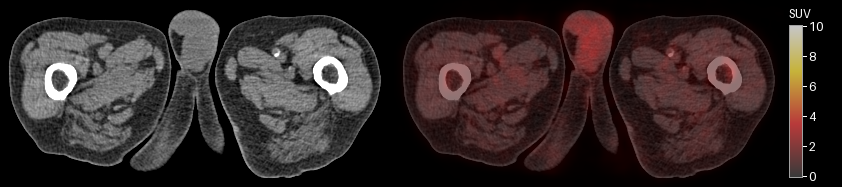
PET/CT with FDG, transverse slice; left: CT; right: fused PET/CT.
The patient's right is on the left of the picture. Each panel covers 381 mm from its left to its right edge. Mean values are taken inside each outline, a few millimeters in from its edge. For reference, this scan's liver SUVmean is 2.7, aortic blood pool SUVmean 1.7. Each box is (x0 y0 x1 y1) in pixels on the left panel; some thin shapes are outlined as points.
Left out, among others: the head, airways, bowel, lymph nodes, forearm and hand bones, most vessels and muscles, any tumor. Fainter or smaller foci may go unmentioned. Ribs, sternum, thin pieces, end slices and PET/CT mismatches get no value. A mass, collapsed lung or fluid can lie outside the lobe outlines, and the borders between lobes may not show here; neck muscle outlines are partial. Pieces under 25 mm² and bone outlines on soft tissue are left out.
Level of the upper thighs, below the pelvic bones.
On this slice:
Left gluteus maximus: (275 112 325 156); mean SUV 0.9
Right gluteus maximus: (67 121 124 147); mean SUV 0.8
Left femur: (313 56 347 93); mean SUV 1.3
Right femur: (45 63 76 100); mean SUV 1.2